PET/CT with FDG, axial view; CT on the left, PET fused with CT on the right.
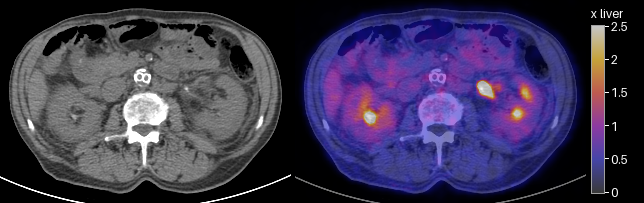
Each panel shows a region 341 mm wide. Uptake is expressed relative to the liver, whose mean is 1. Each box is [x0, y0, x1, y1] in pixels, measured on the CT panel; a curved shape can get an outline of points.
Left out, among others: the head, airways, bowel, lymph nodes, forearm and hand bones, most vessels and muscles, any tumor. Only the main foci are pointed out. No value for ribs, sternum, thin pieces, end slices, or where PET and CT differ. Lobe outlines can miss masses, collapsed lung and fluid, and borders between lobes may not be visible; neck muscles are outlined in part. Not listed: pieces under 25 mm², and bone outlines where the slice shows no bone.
Abdominal level.
On this slice:
Left kidney: [194, 76, 246, 132]; mean uptake 1.2 times the liver's
Right kidney: [48, 87, 100, 140]; mean uptake 1.1 times the liver's
Liver: [26, 69, 48, 120]; here 1.0 times the whole liver's mean
Pancreas: [98, 53, 132, 75]; mean uptake 0.6 times the liver's
Aorta: [134, 69, 150, 82]
Inferior vena cava: [102, 77, 125, 100]; mean uptake 0.8 times the liver's
Left deep back muscles: [150, 141, 207, 179]; mean uptake 0.4 times the liver's
Right deep back muscles: [80, 145, 140, 180]; mean uptake 0.4 times the liver's
Left psoas: [170, 103, 181, 129]
Right psoas: [107, 107, 119, 129]
Vertebra: outline 145,93 156,95 166,107 166,112 165,117 157,124 140,122 130,127 132,132 142,137 150,133 157,134 157,141 148,141 146,144 144,165 139,141 129,142 127,136 105,139 127,131 124,105 133,96; mean uptake 0.7 times the liver's
Right rib: [29, 124, 33, 130]
Left rib: [257, 117, 262, 127]
On PET there is increased uptake at [218, 109, 226, 117] and [227, 90, 232, 96], in or next to the left kidney (highest among them: peak over 2.5 x liver, where the scale ends). Increased uptake in or close to the right kidney lies at [69, 111, 80, 123]; peak over 2.5 x liver, where the scale ends.
There is also increased uptake at [182, 81, 198, 97] (peak over 2.5 x liver, where the scale ends).